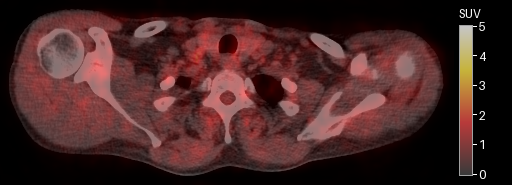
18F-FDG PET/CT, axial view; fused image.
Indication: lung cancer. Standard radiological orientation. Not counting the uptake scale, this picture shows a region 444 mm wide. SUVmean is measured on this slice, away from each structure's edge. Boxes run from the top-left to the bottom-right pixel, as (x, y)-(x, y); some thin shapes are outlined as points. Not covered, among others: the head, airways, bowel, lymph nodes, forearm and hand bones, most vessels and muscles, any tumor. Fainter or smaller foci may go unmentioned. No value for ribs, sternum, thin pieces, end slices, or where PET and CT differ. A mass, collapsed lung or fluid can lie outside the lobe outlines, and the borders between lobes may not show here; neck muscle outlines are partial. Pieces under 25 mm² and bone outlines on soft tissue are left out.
Lower neck and top of the chest.
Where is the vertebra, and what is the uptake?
Outline (218, 75) (240, 77) (244, 94) (255, 105) (239, 108) (230, 115) (227, 122) (229, 141) (225, 141) (227, 129) (221, 114) (201, 102) (210, 94) (213, 80); mean SUV 1.0.
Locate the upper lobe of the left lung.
At (254, 75)-(281, 101).
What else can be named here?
Left lobe of the thyroid: (239, 37)-(255, 60); mean SUV 1.2
Right humerus: (37, 28)-(84, 78); mean SUV 0.4
Right ribs: (161, 77)-(173, 88) and (201, 79)-(209, 89) and (154, 97)-(176, 110)
Right paraspinal muscles: (187, 109)-(221, 142); mean SUV 0.9
Left scapula: outline (373, 93) (382, 94) (386, 101) (351, 118) (340, 132) (326, 137) (299, 138) (329, 97) (338, 94) (328, 112) (340, 116) and (350, 54)-(381, 79); mean SUV 0.9
Right clavicle: (133, 22)-(164, 37); mean SUV 0.4
Left ribs: (281, 79)-(295, 91) and (245, 79)-(254, 91) and (278, 101)-(297, 114)
Left humerus: (394, 52)-(415, 81)
Left paraspinal muscles: (233, 111)-(264, 142); mean SUV 0.9
Right scapula: outline (92, 28) (103, 30) (111, 45) (110, 82) (114, 96) (138, 124) (159, 140) (157, 145) (142, 128) (135, 128) (108, 101) (94, 93) (85, 81) (74, 80) (85, 54) (95, 48) (95, 41) (89, 33); mean SUV 1.1
Left clavicle: (312, 34)-(345, 59); mean SUV 0.5
Right lobe of the thyroid: (203, 35)-(219, 56)